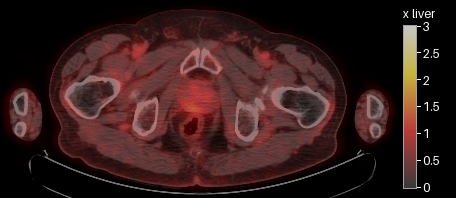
FDG PET/CT, axial slice; PET fused with CT.
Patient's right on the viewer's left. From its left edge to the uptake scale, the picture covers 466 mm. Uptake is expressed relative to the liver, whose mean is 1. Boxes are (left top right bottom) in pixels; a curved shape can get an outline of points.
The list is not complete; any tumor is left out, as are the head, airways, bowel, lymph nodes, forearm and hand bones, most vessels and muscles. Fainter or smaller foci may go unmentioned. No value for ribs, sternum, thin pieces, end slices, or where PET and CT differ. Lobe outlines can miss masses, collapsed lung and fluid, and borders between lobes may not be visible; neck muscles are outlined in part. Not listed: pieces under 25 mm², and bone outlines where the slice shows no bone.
Pelvis.
Left gluteus maximus (208 131 313 174): mean uptake 0.3 times the liver's. Right gluteus maximus (78 120 179 173): mean uptake 0.4 times the liver's. Left iliopsoas, (271 64 294 81), mean uptake 0.3 times the liver's. Right iliopsoas (104 54 128 74): mean uptake 0.5 times the liver's. Left ischium, (235 100 263 141), mean uptake 0.3 times the liver's. Left hip bone, (200 48 221 74), mean uptake 0.6 times the liver's. Right ischium (132 98 157 136): mean uptake 0.4 times the liver's. Right pubic body (180 48 199 74): mean uptake 0.5 times the liver's. The left femur is at (271 86 328 127), mean uptake 0.1 times the liver's. Right femur (65 75 120 118): mean uptake 0.2 times the liver's.